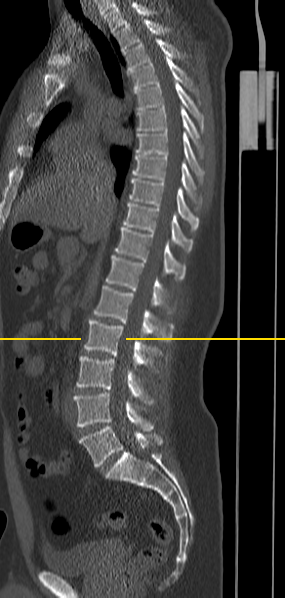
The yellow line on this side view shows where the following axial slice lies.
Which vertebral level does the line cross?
The slice is at L2.
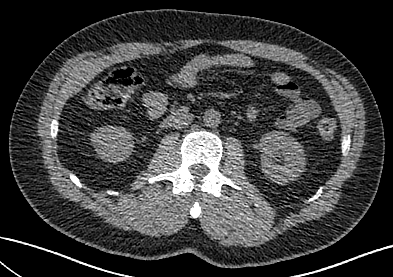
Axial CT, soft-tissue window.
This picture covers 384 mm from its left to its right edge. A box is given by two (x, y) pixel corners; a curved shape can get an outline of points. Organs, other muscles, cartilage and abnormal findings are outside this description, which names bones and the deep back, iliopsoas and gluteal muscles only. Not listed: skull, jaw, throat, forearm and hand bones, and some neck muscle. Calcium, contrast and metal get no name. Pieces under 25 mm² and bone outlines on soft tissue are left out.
| Structure | Location |
|---|---|
| part of L1 | (191, 202)-(199, 217) and (182, 179)-(192, 190) and (202, 181)-(210, 192) |
| L2 | outline (196, 131) (207, 131) (219, 139) (221, 155) (216, 169) (236, 187) (220, 184) (218, 197) (214, 195) (211, 182) (205, 178) (211, 170) (204, 163) (187, 167) (192, 177) (184, 179) (176, 194) (169, 178) (150, 181) (182, 166) (182, 144) (190, 133) |
| left rib 10 | (342, 137)-(349, 155) |
| left rib 11 | (308, 188)-(321, 201) |
| right rib 10 | (51, 121)-(56, 137) |
| right rib 11 | (71, 176)-(81, 186) |
| right rib 12 | (108, 191)-(118, 194) |
| left paraspinal muscles | (204, 188)-(269, 243) |
| right paraspinal muscles | (113, 185)-(189, 232) |
| left psoas muscle | (224, 138)-(243, 177) |
| right psoas muscle | (153, 136)-(176, 170) |